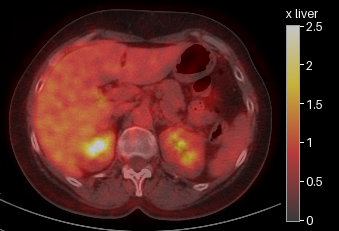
[18F]FDG PET/CT, axial slice; fused image.
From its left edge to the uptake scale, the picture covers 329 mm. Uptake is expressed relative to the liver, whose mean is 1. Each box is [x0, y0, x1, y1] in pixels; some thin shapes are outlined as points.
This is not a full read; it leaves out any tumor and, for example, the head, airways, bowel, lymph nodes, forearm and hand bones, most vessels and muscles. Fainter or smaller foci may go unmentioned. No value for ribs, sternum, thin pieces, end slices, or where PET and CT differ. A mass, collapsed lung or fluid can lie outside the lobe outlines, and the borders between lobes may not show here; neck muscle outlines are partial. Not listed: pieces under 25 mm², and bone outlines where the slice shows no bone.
The slice passes through the abdomen.
Outlined structures:
- Left adrenal gland: [159, 119, 171, 125]
- Right adrenal gland: [109, 118, 117, 123]
- Left kidney: [159, 127, 204, 177]; mean uptake 1.0 times the liver's
- Right kidney: [73, 131, 114, 171]; mean uptake 1.6 times the liver's
- Liver: [36, 40, 189, 176]; here 1.0 times the whole liver's mean
- Pancreas: [160, 80, 184, 122]; mean uptake 0.6 times the liver's
- Spleen: [209, 114, 248, 176]; mean uptake 0.7 times the liver's
- Stomach: [173, 44, 214, 81]; mean uptake 0.4 times the liver's
- Aorta: [132, 106, 150, 125]; mean uptake 0.8 times the liver's
- Inferior vena cava: [112, 103, 130, 116]
- Portal and splenic vein: [108, 87, 132, 99]
- Left deep back muscles: [144, 176, 191, 207]; mean uptake 0.3 times the liver's
- Right deep back muscles: [84, 178, 132, 205]; mean uptake 0.4 times the liver's
- Vertebrae (parts of two levels): [118, 127, 154, 153] and [124, 169, 150, 195]
- Right ribs: [35, 78, 43, 93] and [31, 133, 38, 152] and [95, 174, 105, 176] and [66, 177, 81, 186]
- Left ribs: [234, 68, 243, 81] and [247, 99, 253, 112] and [236, 151, 245, 166] and [194, 184, 207, 190]
Increased uptake in or close to the right kidney lies at [87, 140, 105, 154]; peak above 2.5 times the liver's mean, the top of the scale.